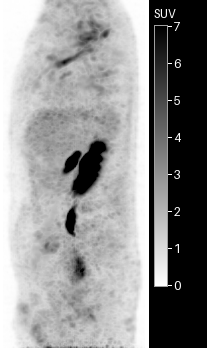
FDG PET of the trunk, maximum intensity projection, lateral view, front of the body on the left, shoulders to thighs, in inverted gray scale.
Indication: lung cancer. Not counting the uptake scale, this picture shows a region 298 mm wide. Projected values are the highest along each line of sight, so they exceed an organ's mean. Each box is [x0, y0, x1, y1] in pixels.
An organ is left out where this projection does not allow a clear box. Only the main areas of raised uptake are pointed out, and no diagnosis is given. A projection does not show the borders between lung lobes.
Spleen [92, 103, 122, 146]: projected value about SUV 2.4. Kidney region [66, 133, 112, 200]: peak over SUV 7, where the scale ends.
Increased uptake at the level of the chest covers [49, 41, 92, 69] (peak SUV 6.8 in this picture). Increased uptake at the level of the chest covers [71, 14, 105, 44] (peak SUV 5.9 in this picture). There is a focus of increased uptake at the level of the chest (peak SUV 3.7 in this picture), at [97, 70, 111, 78]. A focus of increased uptake lies at the level of the chest, at [87, 80, 104, 92]; peak SUV 3.4 in this picture.
Further increased uptake at [61, 150, 82, 176] (peak over SUV 7, where the scale ends) lies outside the named organs, though on this projection it may overlap them. There is also increased uptake at [74, 203, 77, 219] on this projection (peak over SUV 7, where the scale ends).